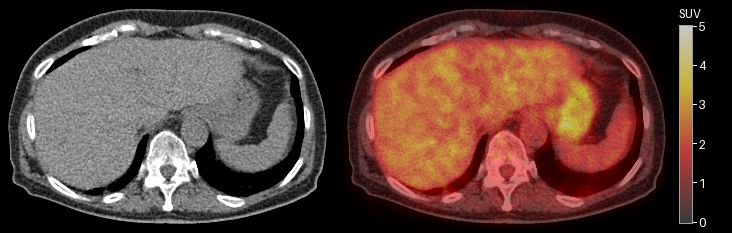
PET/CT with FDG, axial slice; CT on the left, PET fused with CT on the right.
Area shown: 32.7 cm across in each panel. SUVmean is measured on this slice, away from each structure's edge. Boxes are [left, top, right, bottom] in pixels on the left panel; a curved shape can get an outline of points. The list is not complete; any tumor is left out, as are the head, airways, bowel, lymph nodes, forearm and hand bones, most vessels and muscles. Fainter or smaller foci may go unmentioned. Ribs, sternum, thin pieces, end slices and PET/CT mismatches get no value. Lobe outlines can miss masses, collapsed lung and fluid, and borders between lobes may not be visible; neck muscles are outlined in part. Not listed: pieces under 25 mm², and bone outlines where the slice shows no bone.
Lower chest and upper abdomen.
Liver [35, 39, 242, 189]: SUVmean 2.5. Left lower lobe outline 292,82 297,82 299,88 304,128 299,155 287,175 267,189 250,195 231,195 209,184 198,170 195,159 197,151 208,140 214,161 232,174 253,176 265,173 288,158 294,150 300,127: SUVmean 0.9. Right lower lobe at outline 143,139 145,139 145,144 136,172 122,187 109,190 112,183 122,179 131,169 137,156 138,146 and [91, 190, 102, 193]. Right middle lobe at [54, 51, 76, 65]. Spleen, [215, 103, 291, 172], SUVmean 1.8. Stomach, [201, 79, 259, 139], SUVmean 3.2. Aorta, [181, 117, 208, 145], SUVmean 1.6. Inferior vena cava at [135, 116, 154, 127]. Left deep back muscles [174, 188, 219, 210]: SUVmean 1.1. Right deep back muscles [121, 190, 162, 209]: SUVmean 1.0. Vertebrae (parts of two levels), [143, 131, 190, 189] and [151, 182, 179, 210], SUVmean 1.9. Right ribs: [35, 59, 53, 76] and [27, 114, 33, 138] and [140, 164, 145, 175] and [47, 176, 83, 198] and [103, 194, 120, 202]. Left ribs: [283, 57, 300, 76] and [305, 106, 310, 127] and [281, 157, 302, 184] and [189, 161, 197, 177] and [218, 196, 243, 205].